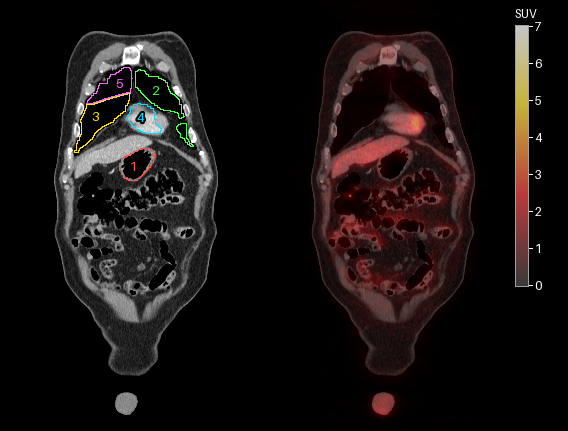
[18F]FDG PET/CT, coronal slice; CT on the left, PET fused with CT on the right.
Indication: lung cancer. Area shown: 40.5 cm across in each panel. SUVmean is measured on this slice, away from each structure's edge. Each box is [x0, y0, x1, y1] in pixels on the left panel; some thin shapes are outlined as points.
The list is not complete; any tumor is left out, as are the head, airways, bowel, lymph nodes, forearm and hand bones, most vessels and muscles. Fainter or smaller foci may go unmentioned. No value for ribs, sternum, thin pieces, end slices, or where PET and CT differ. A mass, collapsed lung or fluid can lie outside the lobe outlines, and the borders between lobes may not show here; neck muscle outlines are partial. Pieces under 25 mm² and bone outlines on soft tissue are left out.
The plane lies in the front part of the trunk.
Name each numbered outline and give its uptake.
1: stomach with its contents, mean SUV 0.5, well below the liver
2: upper lobe of the left lung, mean SUV 0.2, well below the liver
3: middle lobe of the right lung, mean SUV 0.2, well below the liver
4: right ventricle, mean SUV 1.5, below the liver
5: upper lobe of the right lung, mean SUV 0.3, well below the liver
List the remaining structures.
Liver: outline 132,134 145,136 151,140 151,143 133,150 114,161 108,163 96,162 90,166 88,171 78,177 74,177 76,165 84,155; mean SUV 1.9
Heart muscle: [155, 113, 167, 128]
Sternum: [123, 46, 139, 63]
Right ribs: [77, 104, 83, 113] and [74, 123, 79, 135]
Left ribs: [174, 86, 179, 95] and [182, 104, 188, 115] and [188, 128, 193, 133]